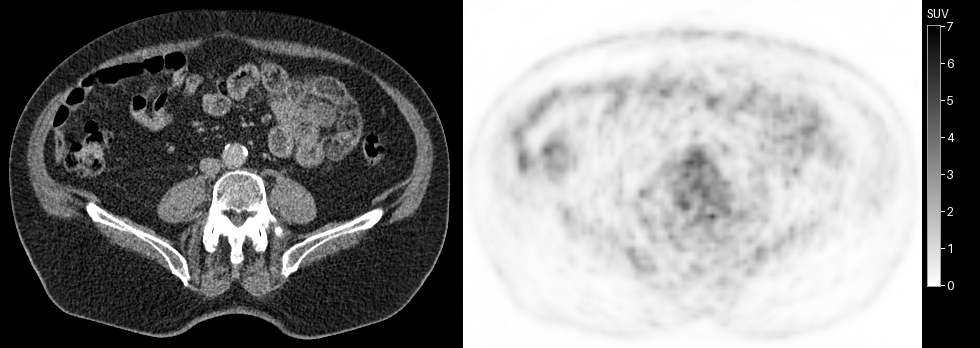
[18F]FDG PET/CT, axial slice; left: CT; right: PET, darker meaning more uptake.
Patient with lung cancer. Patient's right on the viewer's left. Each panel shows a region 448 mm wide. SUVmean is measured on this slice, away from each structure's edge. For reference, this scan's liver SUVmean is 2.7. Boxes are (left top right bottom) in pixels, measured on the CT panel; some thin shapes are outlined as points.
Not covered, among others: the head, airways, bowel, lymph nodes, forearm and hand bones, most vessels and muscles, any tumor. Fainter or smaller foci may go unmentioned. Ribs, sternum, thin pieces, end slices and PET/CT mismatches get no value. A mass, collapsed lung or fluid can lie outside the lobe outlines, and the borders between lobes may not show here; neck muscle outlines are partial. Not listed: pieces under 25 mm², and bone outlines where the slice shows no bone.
Level of the iliac crests.
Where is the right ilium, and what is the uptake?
Outline 88,202 175,248 187,265 187,284 185,286 174,274 165,256 150,243 118,227 92,220 86,211; SUVmean 1.7.
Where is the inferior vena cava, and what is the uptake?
At (200 158 219 175); SUVmean 2.2, below the liver.
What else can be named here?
Right deep back muscles: (188 241 230 292); SUVmean 0.8
Left ilium: outline 374,208 381,208 382,214 372,226 323,241 299,261 295,271 289,272 287,277 282,274 282,258 289,248 306,238 347,224; SUVmean 1.4
Left gluteus medius: (305 233 365 264); SUVmean 0.7
Left psoas: (271 176 313 221); SUVmean 1.2
Right psoas: (160 178 207 221); SUVmean 1.3
Left deep back muscles: (243 252 278 292); SUVmean 1.1
Vertebrae (parts of two levels): (209 172 273 261) and (203 224 212 251) and (260 227 267 245); SUVmean 2.9
Right gluteus medius: outline 96,225 115,228 147,242 158,250 164,264 160,266 139,252 111,243 97,234; SUVmean 0.8
Aorta: (222 144 247 167); SUVmean 3.5, above the liver